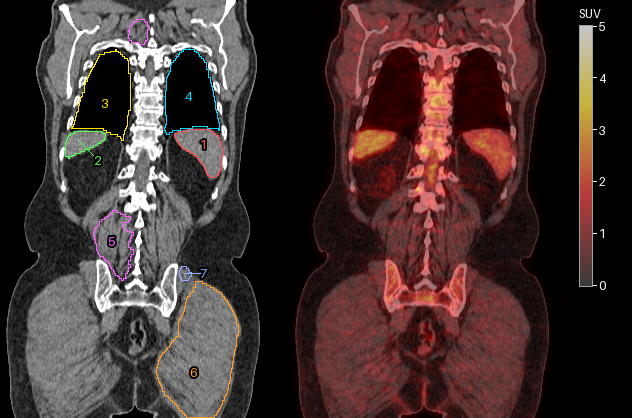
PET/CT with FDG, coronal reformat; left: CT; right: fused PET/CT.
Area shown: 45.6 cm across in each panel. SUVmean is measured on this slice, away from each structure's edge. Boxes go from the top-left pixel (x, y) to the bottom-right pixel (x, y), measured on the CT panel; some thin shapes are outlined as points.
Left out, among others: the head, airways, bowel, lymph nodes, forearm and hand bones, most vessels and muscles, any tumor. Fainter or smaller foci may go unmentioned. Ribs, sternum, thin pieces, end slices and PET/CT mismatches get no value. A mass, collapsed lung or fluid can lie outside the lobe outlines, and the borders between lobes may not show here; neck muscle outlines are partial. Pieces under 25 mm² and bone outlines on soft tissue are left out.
The plane lies in the back part of the trunk.
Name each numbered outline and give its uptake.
1: spleen, mean SUV 2.0
2: liver, mean SUV 2.6
3: lower lobe of the right lung, mean SUV 0.6
4: lower lobe of the left lung, mean SUV 0.6
5: right paraspinal muscles, mean SUV 0.8
6: left gluteus maximus, mean SUV 0.7
7: left gluteus medius
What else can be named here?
Upper lobe of the right lung: (101, 47) to (114, 53)
Left paraspinal muscles: (143, 197) to (183, 273) and (155, 17) to (174, 44); mean SUV 0.7
Right gluteus maximus: (29, 276) to (116, 417); mean SUV 0.7
Right gluteus medius: (80, 259) to (94, 286)
Left iliac bone: (161, 262) to (177, 314); mean SUV 1.6
Right iliac bone: (94, 259) to (110, 310); mean SUV 1.9
Sacrum: (105, 285) to (164, 312) and (125, 277) to (147, 288); mean SUV 1.6
Left scapula: outline (226, 0) (234, 1) (219, 24) (219, 31) (222, 37) (221, 48) (225, 54) (223, 69) (225, 89) (222, 78) (224, 58) (218, 50) (220, 36) (217, 30) (213, 25) (204, 27) (199, 21) (193, 21) (192, 23) (190, 21) (191, 19) (202, 19) (207, 26) (209, 22) (219, 22) (225, 10)
Right scapula: outline (62, 4) (67, 6) (70, 20) (78, 30) (84, 30) (85, 28) (86, 30) (92, 30) (96, 24) (98, 26) (94, 33) (89, 33) (88, 35) (87, 33) (82, 33) (75, 41) (69, 67) (69, 96) (67, 96) (67, 69) (76, 32) (60, 10) (59, 7); mean SUV 0.9
Vertebrae (parts of 16 levels): (150, 15) to (153, 21) and (150, 28) to (153, 35) and (148, 37) to (156, 46) and (131, 43) to (169, 59) and (139, 58) to (145, 68) and (154, 58) to (161, 68) and (138, 77) to (159, 91) and (136, 94) to (160, 108) and (135, 109) to (159, 126) and (131, 127) to (157, 143) and (129, 144) to (156, 160) and (126, 165) to (133, 177) and (150, 167) to (155, 179) and (119, 182) to (154, 211) and (124, 202) to (128, 211) and (150, 202) to (155, 209) and (134, 212) to (142, 228) and (135, 231) to (140, 246) and (134, 249) to (138, 261) and (131, 264) to (140, 275); mean SUV 2.2
Right ribs: (89, 39) to (128, 53) and (129, 56) to (136, 65) and (82, 62) to (91, 70) and (134, 71) to (138, 81) and (78, 77) to (84, 87) and (135, 90) to (136, 96) and (73, 96) to (78, 108) and (67, 116) to (71, 130) and (131, 124) to (133, 130) and (126, 146) to (128, 151) and (59, 148) to (63, 160) and (118, 169) to (126, 177) and (61, 182) to (64, 190)
Left ribs: (192, 34) to (196, 36) and (171, 43) to (186, 51) and (195, 45) to (211, 55) and (163, 56) to (169, 66) and (209, 64) to (216, 74) and (159, 73) to (163, 83) and (213, 82) to (219, 93) and (217, 103) to (222, 115) and (159, 105) to (162, 113) and (222, 126) to (225, 138) and (159, 126) to (161, 134) and (157, 144) to (161, 155) and (223, 157) to (226, 168) and (158, 172) to (167, 181) and (212, 187) to (217, 198)